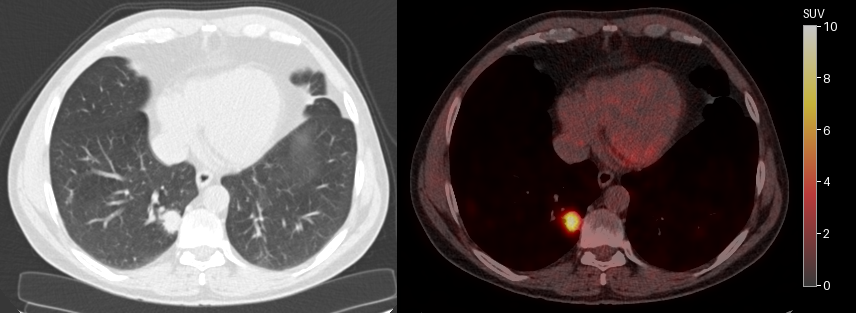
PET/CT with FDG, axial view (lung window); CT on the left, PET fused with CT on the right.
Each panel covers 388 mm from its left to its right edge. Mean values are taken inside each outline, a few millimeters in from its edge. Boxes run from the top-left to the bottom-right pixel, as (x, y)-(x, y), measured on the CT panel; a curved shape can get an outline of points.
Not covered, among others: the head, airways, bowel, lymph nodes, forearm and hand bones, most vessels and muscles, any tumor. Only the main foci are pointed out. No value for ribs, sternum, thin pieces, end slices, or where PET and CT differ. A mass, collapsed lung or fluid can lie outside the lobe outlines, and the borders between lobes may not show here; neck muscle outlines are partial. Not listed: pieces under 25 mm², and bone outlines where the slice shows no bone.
Thoracic level.
Anatomy and uptake:
- Left lower lobe: (221, 115)-(356, 270); SUVmean 0.4
- Right lower lobe: (49, 112)-(197, 270); SUVmean 0.4
- Right middle lobe: (52, 57)-(151, 136); SUVmean 0.2
- Left upper lobe: (290, 68)-(340, 119)
- Myocardium: outline (263, 77) (271, 78) (282, 89) (285, 97) (282, 120) (268, 148) (257, 159) (248, 163) (227, 162) (207, 142) (207, 126) (244, 89); SUVmean 1.4
- Right atrium: (158, 97)-(199, 156); SUVmean 1.2
- Left ventricle: (218, 84)-(277, 153); SUVmean 1.2
- Right ventricle: (180, 66)-(265, 127); SUVmean 1.2
- Aorta: (203, 184)-(228, 211); SUVmean 1.1
- Inferior vena cava: (152, 134)-(188, 162); SUVmean 1.0
- Left deep back muscles: (209, 268)-(263, 291); SUVmean 0.9
- Right deep back muscles: (147, 268)-(197, 291); SUVmean 0.8
- Vertebrae (parts of three levels): (181, 221)-(222, 247) and (212, 252)-(222, 257) and (180, 255)-(223, 270) and (200, 274)-(203, 284)
- Right ribs: (107, 40)-(122, 48) and (46, 98)-(59, 142) and (44, 183)-(57, 224) and outline (73, 251) (80, 252) (112, 274) (126, 277) (115, 280) (96, 273) (78, 259)
- Left ribs: (344, 92)-(357, 122) and (355, 161)-(362, 194) and outline (344, 231) (345, 234) (342, 240) (328, 256) (308, 270) (294, 276) (297, 272) (313, 265) (318, 255) and (223, 242)-(237, 262)
A focus of increased uptake lies in the right lung field, in or next to the right lower lobe, at (157, 210)-(181, 235); peak SUV 9.1 in this picture.